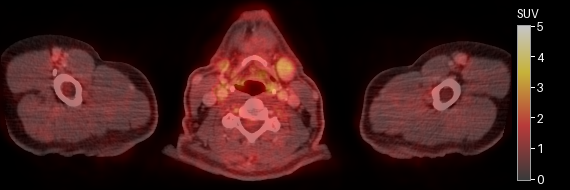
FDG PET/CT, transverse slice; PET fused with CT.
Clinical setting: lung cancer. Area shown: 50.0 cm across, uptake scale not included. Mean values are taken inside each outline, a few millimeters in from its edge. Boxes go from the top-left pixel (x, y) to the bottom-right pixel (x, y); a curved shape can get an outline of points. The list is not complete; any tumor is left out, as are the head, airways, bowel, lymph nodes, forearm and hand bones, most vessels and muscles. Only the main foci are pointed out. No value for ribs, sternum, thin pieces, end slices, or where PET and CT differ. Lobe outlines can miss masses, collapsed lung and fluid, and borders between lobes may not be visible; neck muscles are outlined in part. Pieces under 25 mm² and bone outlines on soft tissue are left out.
Middle of the neck.
Left humerus (431, 78) to (460, 110): SUVmean 0.9. The right humerus is at (53, 72) to (81, 107), SUVmean 1.0. Cervical vertebrae (parts of two levels), (244, 98) to (262, 108) and (240, 106) to (267, 119) and outline (228, 114) (237, 117) (240, 125) (251, 134) (272, 117) (277, 118) (279, 128) (276, 131) (266, 128) (251, 141) (239, 128) (234, 125) (226, 127) (223, 124) (223, 117), SUVmean 1.5.